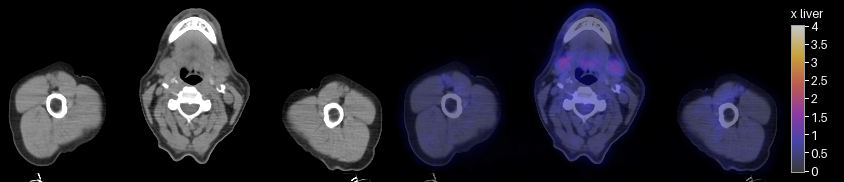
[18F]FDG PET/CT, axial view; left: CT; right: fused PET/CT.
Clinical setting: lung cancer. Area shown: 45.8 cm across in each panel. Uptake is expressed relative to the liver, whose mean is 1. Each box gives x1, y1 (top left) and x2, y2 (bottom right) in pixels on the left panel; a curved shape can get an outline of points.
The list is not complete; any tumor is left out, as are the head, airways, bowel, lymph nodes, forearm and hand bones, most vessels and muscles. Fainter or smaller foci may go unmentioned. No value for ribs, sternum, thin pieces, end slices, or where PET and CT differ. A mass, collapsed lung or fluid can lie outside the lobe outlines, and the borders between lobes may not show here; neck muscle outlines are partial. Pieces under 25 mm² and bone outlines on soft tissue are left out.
Level of the middle cervical spine.
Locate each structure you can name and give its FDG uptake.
[{"structure": "left humerus", "location": "x1=324 y1=103 x2=343 y2=127", "uptake": "about 0.3 x liver"}, {"structure": "right humerus", "location": "x1=46 y1=93 x2=66 y2=117", "uptake": "about 0.3 x liver"}, {"structure": "cervical vertebrae (parts of two levels)", "location": "x1=182 y1=87 x2=196 y2=93 and outline 180,92 185,98 194,98 199,93 202,100 210,102 210,107 194,116 189,122 177,109 168,106 169,100 178,99 173,93"}]